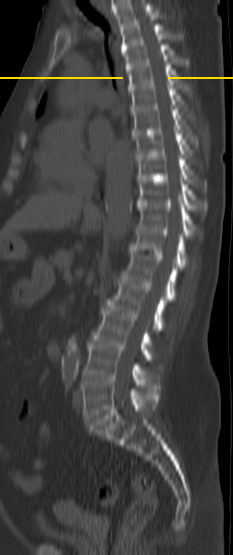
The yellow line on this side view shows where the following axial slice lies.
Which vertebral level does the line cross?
The line crosses the T5 vertebral body.
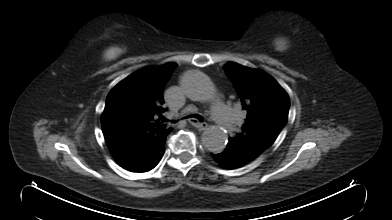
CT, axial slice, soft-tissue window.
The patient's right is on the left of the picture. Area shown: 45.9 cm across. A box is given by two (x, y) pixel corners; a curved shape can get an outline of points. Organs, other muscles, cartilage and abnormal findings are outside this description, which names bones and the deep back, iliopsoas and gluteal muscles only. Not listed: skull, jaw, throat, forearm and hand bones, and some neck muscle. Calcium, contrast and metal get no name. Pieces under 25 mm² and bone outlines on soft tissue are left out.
Structures:
T5 vertebra: (170, 130)-(195, 155) and (169, 158)-(199, 173)
Part of T6: (158, 170)-(165, 176) and (169, 159)-(178, 162)
Sternum: (191, 54)-(213, 66)
Left scapula: (261, 142)-(314, 181)
Right scapula: (55, 143)-(99, 176)
Left deep back muscles: (188, 167)-(215, 182)
Right deep back muscles: (159, 170)-(181, 185)
Right ribs: (110, 74)-(125, 86) and (96, 102)-(103, 113) and (95, 128)-(103, 146) and outline (166, 151) (169, 154) (159, 171) (160, 176) (126, 178) (116, 172) (107, 161) (110, 160) (130, 173) (146, 173) (158, 165)
Left ribs: (275, 76)-(291, 94) and (289, 104)-(295, 122) and (274, 126)-(288, 149) and outline (264, 154) (265, 158) (255, 166) (243, 173) (233, 175) (207, 171) (208, 168) (205, 163) (198, 158) (199, 156) (215, 169) (229, 171) (247, 166)